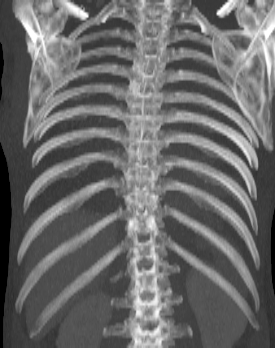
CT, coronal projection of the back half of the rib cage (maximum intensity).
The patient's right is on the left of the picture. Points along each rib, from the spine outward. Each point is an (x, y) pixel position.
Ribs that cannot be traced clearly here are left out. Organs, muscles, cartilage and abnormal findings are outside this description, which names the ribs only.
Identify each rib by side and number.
Right 1st rib: (127, 6) (105, 10)
Right 2nd rib: (125, 15) (82, 27)
Right 3rd rib: (123, 34) (103, 35) (82, 40)
Right 4th rib: (122, 52) (101, 52) (81, 56)
Right 5th rib: (120, 69) (99, 69) (78, 74)
Right 6th rib: (117, 91) (96, 88) (74, 93)
Right 7th rib: (114, 111) (94, 109) (73, 113)
Right 8th rib: (114, 133) (93, 133) (72, 138)
Right 9th rib: (113, 156) (92, 158) (71, 167)
Right 10th rib: (112, 183) (92, 189) (71, 201)
Right 11th rib: (114, 216) (94, 228) (75, 241)
Right 12th rib: (117, 250) (97, 266) (78, 283)
Left 1st rib: (184, 10) (203, 30)
Left 2nd rib: (184, 19)
Left 3rd rib: (182, 34) (202, 39)
Left 4th rib: (180, 53) (201, 58)
Left 5th rib: (177, 76) (198, 77) (217, 85)
Left 6th rib: (174, 96) (195, 98) (215, 105)
Left 7th rib: (173, 115) (193, 117) (214, 126)
Left 8th rib: (172, 136) (193, 139) (213, 150)
Left 9th rib: (171, 161) (192, 166) (212, 175)
Left 10th rib: (171, 183) (192, 191) (213, 202)
Left 11th rib: (173, 212) (194, 224) (216, 240)
Left 12th rib: (175, 247) (197, 263) (219, 280)